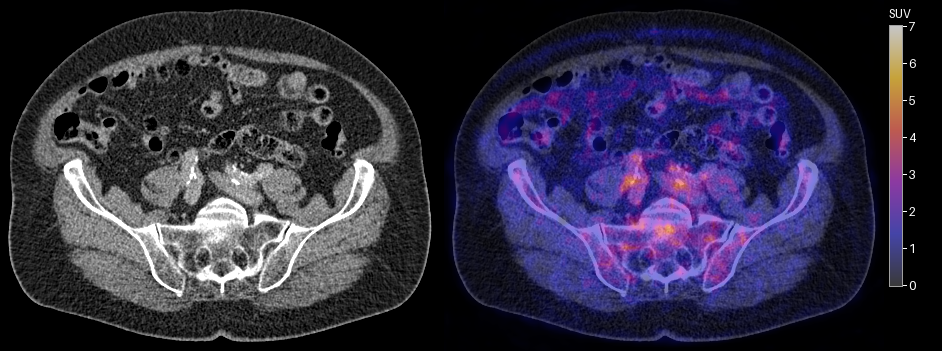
[18F]FDG PET/CT, axial view; CT on the left, PET fused with CT on the right.
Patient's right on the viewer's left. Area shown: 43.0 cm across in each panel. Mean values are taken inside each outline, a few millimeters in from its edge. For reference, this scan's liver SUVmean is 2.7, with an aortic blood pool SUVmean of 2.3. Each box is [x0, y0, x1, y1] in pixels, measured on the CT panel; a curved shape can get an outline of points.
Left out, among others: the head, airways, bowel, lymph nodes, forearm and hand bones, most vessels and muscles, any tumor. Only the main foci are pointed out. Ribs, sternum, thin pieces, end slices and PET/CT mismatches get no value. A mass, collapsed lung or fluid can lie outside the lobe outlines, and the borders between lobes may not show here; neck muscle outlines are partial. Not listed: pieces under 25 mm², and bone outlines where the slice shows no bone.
Pelvic level.
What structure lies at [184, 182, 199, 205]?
Right iliac vein, SUVmean 2.6, similar to the liver.
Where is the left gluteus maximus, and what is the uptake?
At [267, 255, 365, 308]; SUVmean 1.0.
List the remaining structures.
Right psoas: [144, 169, 180, 206]; SUVmean 1.5
Left ilium: outline 357,158 365,159 372,167 372,183 359,208 313,232 303,242 282,282 261,291 258,284 267,258 280,245 289,227 292,224 316,226 343,208 355,181 353,162; SUVmean 2.2
Left iliac artery: [226, 164, 272, 185]; SUVmean 2.7, similar to the liver
Right iliacus: outline 89,175 97,176 106,189 117,187 144,209 160,210 162,214 148,223 126,220 99,200 90,186; SUVmean 1.2
Vertebra: [200, 199, 240, 212]
Right iliac artery: [181, 150, 197, 186]; SUVmean 2.9, similar to the liver
Left iliopsoas: [263, 166, 354, 221]; SUVmean 1.5
Right gluteus medius: [53, 193, 142, 260]; SUVmean 1.1
Right gluteus maximus: [70, 250, 172, 308]; SUVmean 1.1
Sacrum: [158, 207, 286, 292]; SUVmean 2.5
Left gluteus medius: outline 378,187 385,195 386,206 376,237 365,245 330,251 311,262 298,262 298,256 313,238 341,222 357,218; SUVmean 1.0
Right ilium: outline 76,158 82,161 83,174 95,197 107,209 135,227 154,224 157,238 171,258 174,269 179,272 177,280 180,286 183,283 180,295 153,277 146,253 134,235 111,218 90,209 78,197 64,174 67,162; SUVmean 2.0
Left iliac vein: [213, 173, 263, 205]; SUVmean 2.6, similar to the liver
Right gluteus minimus: [67, 187, 95, 215]
Left deep back muscles: [229, 283, 252, 298]; SUVmean 0.8
Right deep back muscles: [189, 281, 215, 300]; SUVmean 0.9